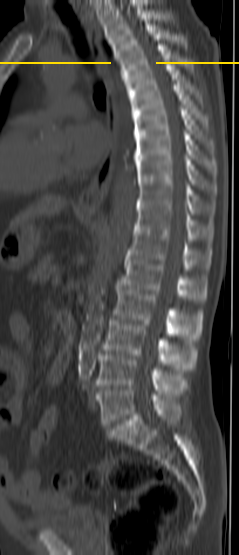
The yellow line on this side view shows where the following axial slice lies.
The line crosses the T4 vertebral body.
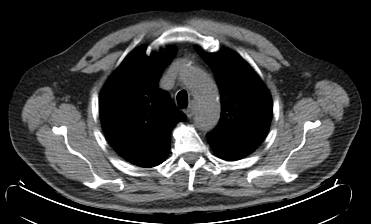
Transverse CT slice, soft-tissue window.
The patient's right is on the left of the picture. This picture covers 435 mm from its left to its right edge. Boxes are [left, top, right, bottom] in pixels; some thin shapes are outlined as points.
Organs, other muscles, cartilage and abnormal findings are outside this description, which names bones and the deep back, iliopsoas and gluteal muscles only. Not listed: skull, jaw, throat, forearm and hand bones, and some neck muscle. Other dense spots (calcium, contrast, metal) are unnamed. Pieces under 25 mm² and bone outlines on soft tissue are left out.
The T4 vertebra is at [174, 126, 204, 153] and [185, 167, 197, 189]. Part of T5: [164, 159, 187, 176] and [195, 157, 218, 173]. The left rib 2 is at [240, 51, 261, 76]. Left rib 3 at [273, 101, 278, 119]. The left rib 4 is at [265, 130, 275, 147]. Left rib 5: [206, 152, 256, 169]. Right rib 2 at [117, 41, 137, 64]. Right rib 3: [92, 95, 97, 120]. Right rib 4 at [95, 131, 105, 149]. Right rib 5: [111, 160, 143, 175] and [153, 149, 177, 173]. Sternum at [158, 26, 206, 46]. Left scapula: outline 308,121 318,121 319,124 305,133 303,144 290,155 285,167 296,176 287,181 280,173 270,172 257,175 250,181 248,175 251,171 260,170 265,165 275,169 283,162 300,144 304,124. Right scapula at outline 61,126 66,128 69,146 89,162 93,171 104,179 120,179 122,187 116,182 104,182 95,187 87,185 86,182 93,179 90,167 84,159 69,150 63,135 53,131 53,127. The left paraspinal muscles are at [195, 170, 218, 188]. The right paraspinal muscles are at [161, 171, 187, 191].